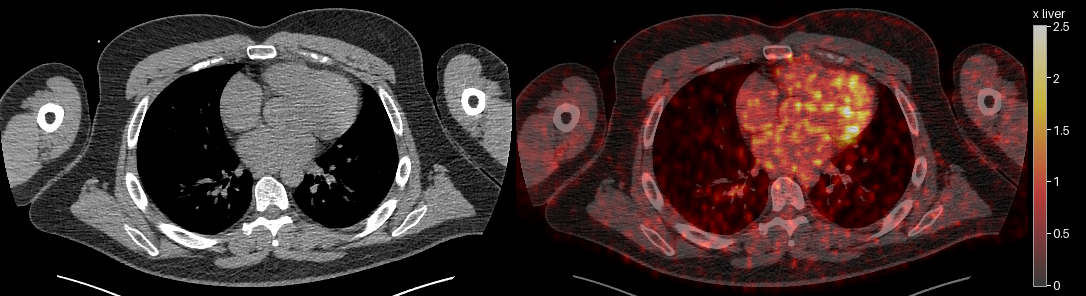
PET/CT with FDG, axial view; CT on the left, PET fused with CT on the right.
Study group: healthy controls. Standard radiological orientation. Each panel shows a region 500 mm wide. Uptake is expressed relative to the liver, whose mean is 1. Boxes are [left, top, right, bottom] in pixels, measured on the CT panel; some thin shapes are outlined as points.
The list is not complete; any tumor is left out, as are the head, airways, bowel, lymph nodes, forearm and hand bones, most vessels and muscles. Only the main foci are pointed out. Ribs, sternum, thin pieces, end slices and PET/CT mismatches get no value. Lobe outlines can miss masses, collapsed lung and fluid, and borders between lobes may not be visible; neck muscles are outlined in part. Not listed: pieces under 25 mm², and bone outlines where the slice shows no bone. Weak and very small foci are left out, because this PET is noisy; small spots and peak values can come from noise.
Thoracic level.
[{"structure": "lower lobe of the left lung", "location": "[295, 159, 386, 227]", "uptake": "about 0.4 x liver"}, {"structure": "lower lobe of the right lung", "location": "[143, 152, 251, 234]", "uptake": "about 0.4 x liver"}, {"structure": "middle lobe of the right lung", "location": "[138, 64, 241, 178]", "uptake": "about 0.2 x liver"}, {"structure": "upper lobe of the left lung", "location": "[318, 83, 397, 192]", "uptake": "about 0.3 x liver"}, {"structure": "heart muscle", "location": "outline 328,74 344,77 353,85 357,97 356,116 342,135 331,141 320,141 317,134 333,128 345,113 345,96 340,88 333,84 321,87 302,107 292,106 289,99 312,80", "uptake": "about 1.3 x liver"}, {"structure": "left atrium", "location": "[241, 125, 313, 167]", "uptake": "about 0.8 x liver"}, {"structure": "right atrium", "location": "[221, 80, 260, 130]", "uptake": "about 0.8 x liver"}, {"structure": "left ventricle", "location": "[284, 85, 344, 136]", "uptake": "about 1.2 x liver"}, {"structure": "right ventricle", "location": "[252, 62, 322, 99]", "uptake": "about 0.8 x liver"}, {"structure": "aorta", "location": "[262, 99, 284, 126] and [281, 165, 303, 186]", "uptake": "about 0.9 x liver"}, {"structure": "left paraspinal muscles", "location": "[280, 227, 316, 250]", "uptake": "about 0.3 x liver"}, {"structure": "right paraspinal muscles", "location": "[231, 228, 270, 253]", "uptake": "about 0.3 x liver"}, {"structure": "left humerus", "location": "[461, 88, 485, 115]", "uptake": "about 0.2 x liver"}, {"structure": "right humerus", "location": "[37, 103, 63, 132]", "uptake": "about 0.2 x liver"}, {"structure": "left scapula", "location": "outline 422,207 425,207 425,211 415,224 397,235 392,234 410,213"}, {"structure": "right scapula", "location": "outline 126,226 140,232 157,250 157,253 152,254 138,244 128,233"}, {"structure": "sternum", "location": "[247, 45, 275, 58]"}, {"structure": "vertebrae (parts of two levels)", "location": "[255, 177, 287, 210] and [243, 217, 291, 233] and [272, 240, 277, 246]", "uptake": "about 0.6 x liver"}, {"structure": "right ribs", "location": "[127, 99, 146, 147] and [126, 174, 146, 209] and [161, 225, 220, 247]"}, {"structure": "left ribs", "location": "[380, 90, 402, 133] and [397, 159, 410, 186] and outline 391,200 394,200 394,207 390,215 371,232 355,236 368,227 372,214"}]